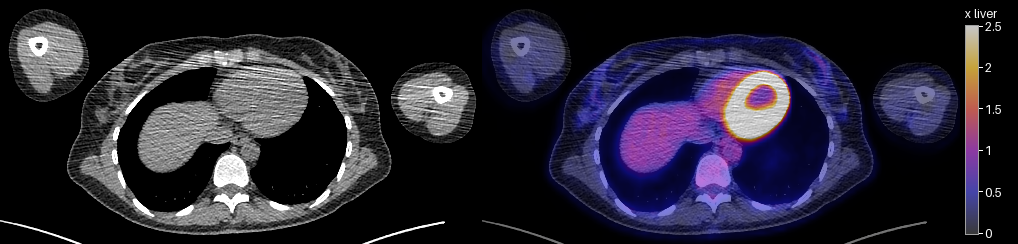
18F-FDG PET/CT, transverse slice; CT on the left, PET fused with CT on the right.
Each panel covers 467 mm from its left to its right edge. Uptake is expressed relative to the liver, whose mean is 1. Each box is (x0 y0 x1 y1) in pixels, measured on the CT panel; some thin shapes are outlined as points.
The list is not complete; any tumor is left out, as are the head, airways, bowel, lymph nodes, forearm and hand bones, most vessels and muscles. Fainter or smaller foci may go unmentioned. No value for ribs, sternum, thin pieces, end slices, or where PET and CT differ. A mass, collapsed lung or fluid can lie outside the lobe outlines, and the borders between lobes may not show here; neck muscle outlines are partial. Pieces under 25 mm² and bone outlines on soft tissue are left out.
Lower chest and upper abdomen.
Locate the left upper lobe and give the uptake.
At (299 77 343 124); mean uptake 0.1 times the liver's.
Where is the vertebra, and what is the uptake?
At (214 155 248 185) and (215 194 248 211); mean uptake 0.8 times the liver's.
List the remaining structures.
Aorta: (241 143 260 161); mean uptake 0.9 times the liver's
Right ventricle: (217 66 285 116); mean uptake 1.2 times the liver's
Right ribs: (126 92 145 113) and (113 128 119 139) and (112 149 117 163) and (118 171 125 187) and (133 198 153 216) and (177 206 191 214)
Left deep back muscles: (237 205 280 222); mean uptake 0.3 times the liver's
Right deep back muscles: (190 203 228 222); mean uptake 0.3 times the liver's
Inferior vena cava: (207 126 232 142); mean uptake 0.8 times the liver's
Left ribs: (315 80 333 94) and (344 117 350 128) and (346 141 351 156) and (338 163 345 179) and (311 189 328 207) and (270 201 288 210)
Right lower lobe: (118 114 229 211); mean uptake 0.3 times the liver's
Right humerus: (29 36 47 56); mean uptake 0.2 times the liver's
Left lower lobe: (251 120 346 204); mean uptake 0.3 times the liver's
Left humerus: (432 86 452 103); mean uptake 0.2 times the liver's
Liver: (144 107 212 164); here 1.0 times the whole liver's mean
Myocardium: outline 284,71 299,75 305,84 308,95 305,108 299,119 282,133 273,136 254,133 246,125 247,111 264,84; above 2.5 times the liver's mean, the top of the scale
Right middle lobe: (129 67 217 116); mean uptake 0.2 times the liver's
Left ventricle: (261 78 300 123); mean uptake 1.9 times the liver's